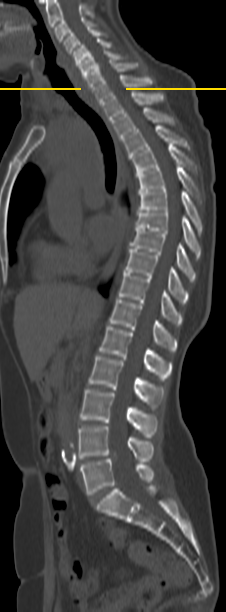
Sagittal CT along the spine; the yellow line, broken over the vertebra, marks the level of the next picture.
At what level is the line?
The slice is at T1.
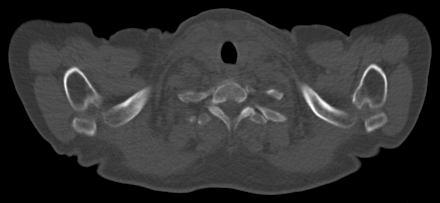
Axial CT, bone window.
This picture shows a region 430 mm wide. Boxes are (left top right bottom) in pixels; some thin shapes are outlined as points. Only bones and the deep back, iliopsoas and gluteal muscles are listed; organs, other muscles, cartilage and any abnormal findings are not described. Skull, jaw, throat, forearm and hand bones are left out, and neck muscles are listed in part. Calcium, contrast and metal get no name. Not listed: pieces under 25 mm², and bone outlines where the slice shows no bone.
| Structure | Location |
|---|---|
| T1 | (205 83 248 130) |
| part of T2 | (242 106 265 124) and (198 114 210 124) |
| left rib 1 | (267 89 282 99) |
| left rib 2 | (251 102 286 121) |
| right rib 1 | (178 90 210 102) |
| left clavicle | outline 300,83 305,83 332,107 355,114 354,120 341,126 319,117 304,97 |
| right clavicle | (102 86 150 125) |
| left humerus | (352 63 387 112) |
| right humerus | (63 65 101 115) |
| left scapula | (362 111 385 132) |
| right scapula | (73 112 97 136) |
| left paraspinal muscles | (237 122 264 149) |
| right paraspinal muscles | (200 120 225 146) |